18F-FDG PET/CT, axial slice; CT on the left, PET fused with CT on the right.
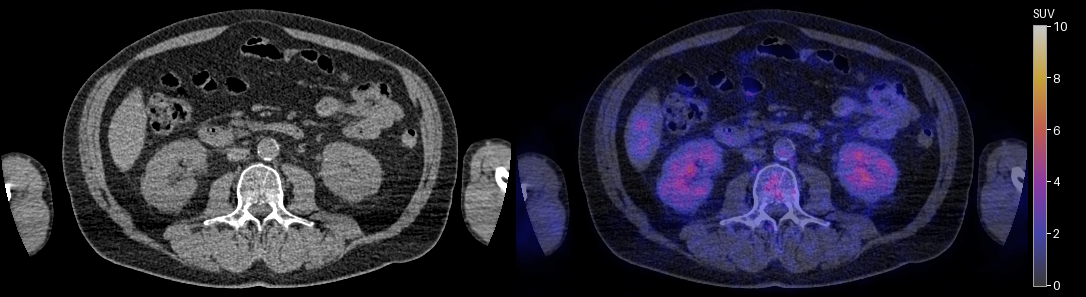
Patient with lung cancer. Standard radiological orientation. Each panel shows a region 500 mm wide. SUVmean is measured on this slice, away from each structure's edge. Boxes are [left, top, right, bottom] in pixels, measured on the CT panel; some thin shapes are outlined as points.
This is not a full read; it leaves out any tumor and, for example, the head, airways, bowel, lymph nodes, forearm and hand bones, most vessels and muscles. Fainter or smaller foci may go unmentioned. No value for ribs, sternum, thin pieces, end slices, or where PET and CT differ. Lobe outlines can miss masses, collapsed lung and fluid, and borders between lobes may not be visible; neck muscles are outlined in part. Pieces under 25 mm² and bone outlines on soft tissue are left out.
Abdominal level.
[{"structure": "left kidney", "location": "[321, 142, 380, 199]", "uptake": "SUVmean 3.0"}, {"structure": "right kidney", "location": "[141, 139, 205, 209]", "uptake": "SUVmean 3.0"}, {"structure": "liver", "location": "[107, 88, 146, 170]", "uptake": "SUVmean 1.9"}, {"structure": "pancreas", "location": "[231, 119, 245, 132]"}, {"structure": "aorta", "location": "[257, 137, 279, 159]", "uptake": "SUVmean 2.1"}, {"structure": "inferior vena cava", "location": "[228, 146, 248, 159]"}, {"structure": "left deep back muscles", "location": "[266, 227, 339, 269]", "uptake": "SUVmean 0.9"}, {"structure": "right deep back muscles", "location": "[177, 227, 256, 269]", "uptake": "SUVmean 1.0"}, {"structure": "left psoas", "location": "[284, 166, 314, 212]", "uptake": "SUVmean 1.1"}, {"structure": "right psoas", "location": "[208, 174, 231, 212]", "uptake": "SUVmean 1.0"}, {"structure": "vertebra", "location": "outline 258,163 268,166 279,176 283,209 313,222 311,226 292,221 284,227 276,218 263,222 274,210 265,201 247,206 247,212 259,220 260,229 250,218 244,219 237,227 217,219 210,224 204,222 227,216 237,209 241,173", "uptake": "SUVmean 2.4"}]
Increased uptake in or close to the left kidney lies at [339, 152, 345, 159] and [340, 168, 353, 183]; highest among them: peak SUV 4.9 in this picture. Increased uptake in or close to the right kidney lies at [159, 181, 164, 186] and [170, 164, 177, 174]; highest among them: peak SUV 4.8 in this picture.